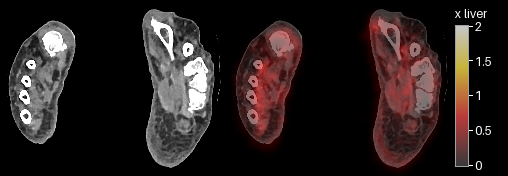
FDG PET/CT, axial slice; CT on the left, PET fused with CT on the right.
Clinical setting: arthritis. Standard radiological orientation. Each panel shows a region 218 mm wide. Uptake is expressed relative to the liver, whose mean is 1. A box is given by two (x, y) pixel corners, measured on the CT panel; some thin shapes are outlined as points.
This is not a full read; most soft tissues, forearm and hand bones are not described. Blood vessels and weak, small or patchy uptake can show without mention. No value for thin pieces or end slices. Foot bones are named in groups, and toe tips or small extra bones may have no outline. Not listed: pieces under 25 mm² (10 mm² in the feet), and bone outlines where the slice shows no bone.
Ankle or foot level.
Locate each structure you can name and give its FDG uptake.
Outlined structures:
- Left metatarsal bones: (183, 41)-(208, 94) and (151, 16)-(173, 51); mean uptake 0.2 times the liver's
- Right metatarsal bones: (43, 29)-(65, 55) and (19, 73)-(31, 123) and (26, 59)-(34, 68); mean uptake 0.3 times the liver's
- Left tarsal bones: (189, 90)-(205, 109)